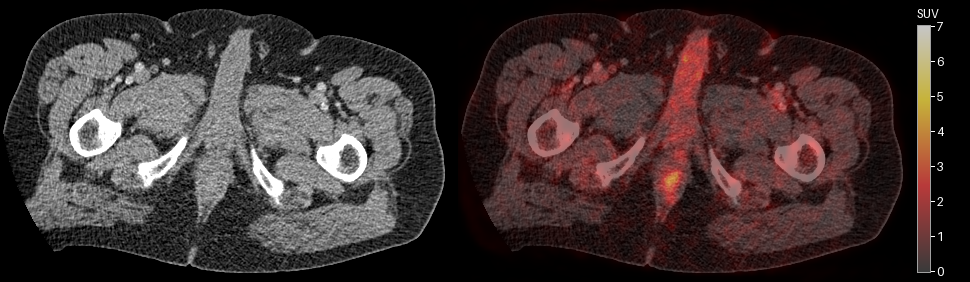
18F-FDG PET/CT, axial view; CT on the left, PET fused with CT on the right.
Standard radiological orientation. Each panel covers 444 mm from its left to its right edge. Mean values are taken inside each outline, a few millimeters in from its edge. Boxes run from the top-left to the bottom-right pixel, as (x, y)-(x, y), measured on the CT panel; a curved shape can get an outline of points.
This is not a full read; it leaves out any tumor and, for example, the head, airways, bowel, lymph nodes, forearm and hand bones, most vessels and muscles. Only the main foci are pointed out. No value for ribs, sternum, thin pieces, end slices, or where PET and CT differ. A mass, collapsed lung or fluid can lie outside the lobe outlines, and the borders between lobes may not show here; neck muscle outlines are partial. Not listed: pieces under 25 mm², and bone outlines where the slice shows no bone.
Pelvis.
On this slice:
Left gluteus maximus: (254, 191)-(390, 250); mean SUV 0.6
Right gluteus maximus: (37, 168)-(148, 224); mean SUV 0.5
Left ischiopubic ramus and ischium: outline (252, 148) (262, 166) (282, 184) (277, 203) (255, 176); mean SUV 1.1
Right ischiopubic ramus and ischium: outline (183, 137) (187, 137) (187, 141) (176, 161) (163, 175) (144, 186) (138, 165) (159, 159); mean SUV 0.9
Left femur: (317, 134)-(366, 182); mean SUV 1.2
Right femur: (69, 109)-(120, 156); mean SUV 1.1